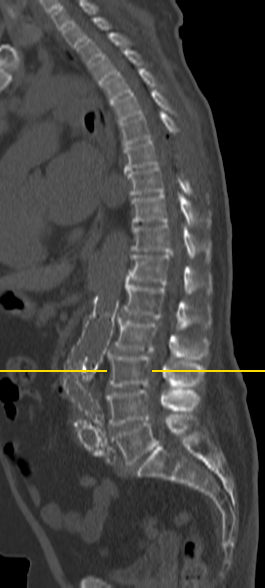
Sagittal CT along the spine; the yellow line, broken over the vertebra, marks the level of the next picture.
The line runs through the body of L3.
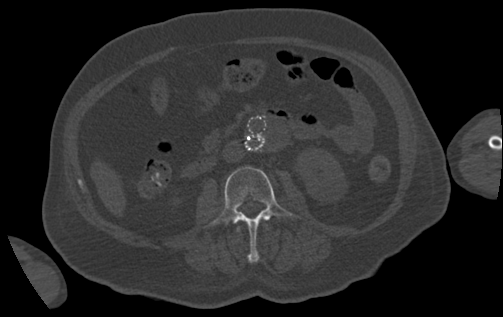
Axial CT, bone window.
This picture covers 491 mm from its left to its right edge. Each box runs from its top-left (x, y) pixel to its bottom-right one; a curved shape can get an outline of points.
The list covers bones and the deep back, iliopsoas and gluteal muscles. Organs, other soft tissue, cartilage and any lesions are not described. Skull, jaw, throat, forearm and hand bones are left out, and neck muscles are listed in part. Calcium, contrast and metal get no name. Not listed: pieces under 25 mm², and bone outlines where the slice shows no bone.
| Structure | Location |
|---|---|
| L3 vertebra | outline (245, 166) (261, 169) (267, 175) (274, 201) (291, 214) (271, 214) (270, 218) (259, 220) (254, 240) (258, 259) (251, 262) (248, 258) (251, 236) (245, 221) (231, 219) (227, 224) (208, 225) (225, 208) (225, 185) (229, 175) |
| left deep back muscles | (262, 222) to (325, 271) |
| right deep back muscles | (189, 229) to (247, 273) |
| left psoas | (279, 172) to (305, 210) |
| right psoas | (197, 180) to (219, 219) |